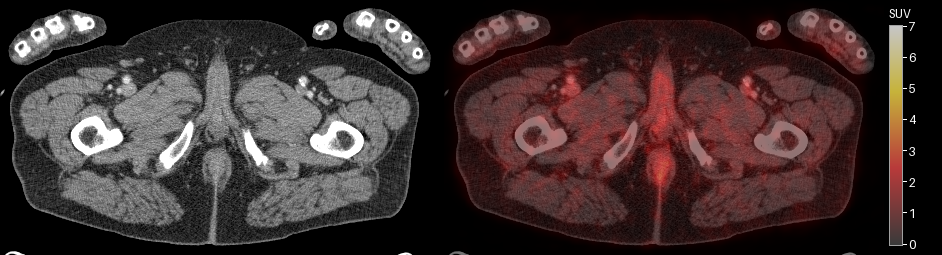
[18F]FDG PET/CT, axial slice; CT on the left, PET fused with CT on the right.
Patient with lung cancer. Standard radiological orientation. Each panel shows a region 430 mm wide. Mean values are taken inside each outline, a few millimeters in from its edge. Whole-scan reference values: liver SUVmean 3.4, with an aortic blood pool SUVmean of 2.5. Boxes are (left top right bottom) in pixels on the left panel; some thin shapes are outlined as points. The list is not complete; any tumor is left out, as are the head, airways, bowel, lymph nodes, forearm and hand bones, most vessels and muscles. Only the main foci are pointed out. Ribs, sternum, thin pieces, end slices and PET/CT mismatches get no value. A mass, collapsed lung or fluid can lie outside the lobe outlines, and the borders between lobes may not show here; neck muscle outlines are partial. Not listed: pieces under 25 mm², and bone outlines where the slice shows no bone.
The slice passes through the pelvis.
The left gluteus maximus is at (250 171 370 225), mean SUV 0.7. Right gluteus maximus, (63 172 179 222), mean SUV 0.7. Left ischiopubic ramus and ischium at (242 126 269 165). The right ischiopubic ramus and ischium are at (159 120 193 168), mean SUV 0.9. Left femur (311 121 363 158): mean SUV 0.8. Right femur, (71 116 122 155), mean SUV 0.9.